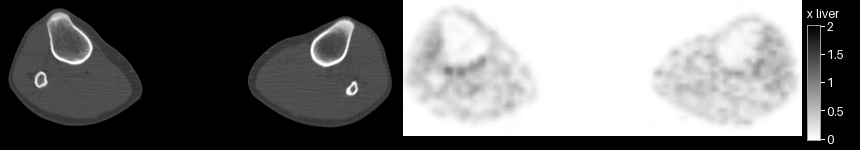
18F-FDG PET/CT, transverse slice (bone window); left: CT; right: PET, darker meaning more uptake.
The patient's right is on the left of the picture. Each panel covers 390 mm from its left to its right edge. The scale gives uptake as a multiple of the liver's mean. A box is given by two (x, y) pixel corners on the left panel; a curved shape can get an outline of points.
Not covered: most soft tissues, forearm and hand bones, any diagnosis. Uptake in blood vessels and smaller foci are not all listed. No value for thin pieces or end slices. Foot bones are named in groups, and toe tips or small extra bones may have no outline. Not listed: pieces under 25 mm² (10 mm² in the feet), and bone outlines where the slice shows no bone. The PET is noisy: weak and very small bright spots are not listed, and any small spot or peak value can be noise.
Lower legs.
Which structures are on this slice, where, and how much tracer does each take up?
Left fibula at (346, 81)-(358, 96). The right fibula is at (34, 71)-(47, 88). The left tibia is at (310, 18)-(354, 67), about 0.1 x liver. Right tibia (46, 12)-(92, 65): about 0.1 x liver.